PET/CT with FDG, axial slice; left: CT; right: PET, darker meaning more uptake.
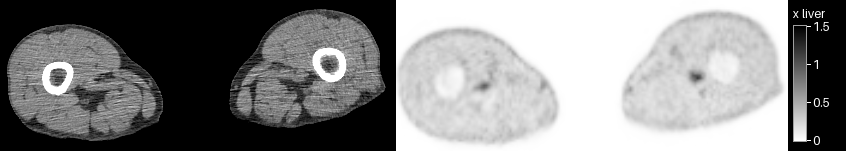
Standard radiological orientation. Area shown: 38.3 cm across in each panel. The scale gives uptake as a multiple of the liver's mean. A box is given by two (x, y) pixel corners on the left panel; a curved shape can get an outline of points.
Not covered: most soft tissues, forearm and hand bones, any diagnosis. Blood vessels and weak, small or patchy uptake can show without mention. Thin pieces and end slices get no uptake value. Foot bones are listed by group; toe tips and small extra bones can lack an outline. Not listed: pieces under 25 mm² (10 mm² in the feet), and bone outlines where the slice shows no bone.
The slice passes through the thighs.
Left femur, (312, 47)-(346, 82), mean uptake 0.1 times the liver's. Right femur (42, 61)-(73, 95): mean uptake 0.1 times the liver's.